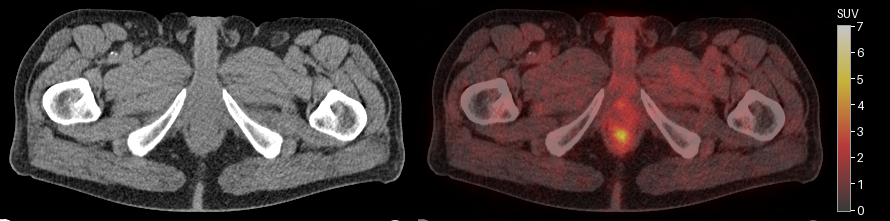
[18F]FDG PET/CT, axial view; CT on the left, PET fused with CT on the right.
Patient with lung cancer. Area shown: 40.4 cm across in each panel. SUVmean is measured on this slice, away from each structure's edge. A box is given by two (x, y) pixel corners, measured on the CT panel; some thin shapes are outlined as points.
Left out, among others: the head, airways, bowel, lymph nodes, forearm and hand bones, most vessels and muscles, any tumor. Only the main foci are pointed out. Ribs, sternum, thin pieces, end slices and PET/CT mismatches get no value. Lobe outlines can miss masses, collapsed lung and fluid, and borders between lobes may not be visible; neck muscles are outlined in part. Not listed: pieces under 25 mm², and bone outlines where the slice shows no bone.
The slice passes through the pelvis.
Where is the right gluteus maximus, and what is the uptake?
At (31, 130)-(181, 189); SUVmean 0.6.
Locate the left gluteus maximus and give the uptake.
At (222, 144)-(384, 193); SUVmean 0.6.
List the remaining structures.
Right femur: (43, 78)-(99, 124); SUVmean 0.7
Left femur: (309, 90)-(366, 140); SUVmean 0.6
Left inferior pubic (ischiopubic) ramus and ischium: outline (223, 90) (251, 121) (281, 137) (275, 157) (265, 157) (249, 141) (229, 113) (223, 101); SUVmean 0.8
Right iliopsoas: (89, 73)-(98, 83)
Left iliopsoas: (314, 77)-(329, 92)
Right inferior pubic (ischiopubic) ramus and ischium: outline (183, 88) (185, 96) (181, 107) (158, 143) (142, 155) (129, 149) (129, 134) (158, 121); SUVmean 0.7
There is also increased uptake at (198, 131)-(207, 140) (peak SUV 5.1 in this picture), outside the named organs.